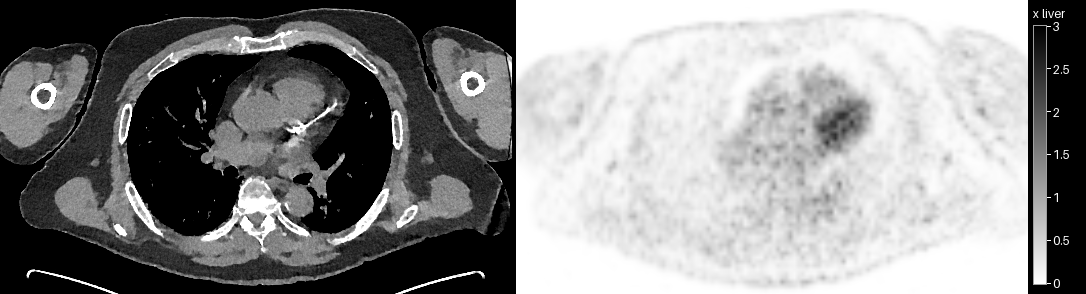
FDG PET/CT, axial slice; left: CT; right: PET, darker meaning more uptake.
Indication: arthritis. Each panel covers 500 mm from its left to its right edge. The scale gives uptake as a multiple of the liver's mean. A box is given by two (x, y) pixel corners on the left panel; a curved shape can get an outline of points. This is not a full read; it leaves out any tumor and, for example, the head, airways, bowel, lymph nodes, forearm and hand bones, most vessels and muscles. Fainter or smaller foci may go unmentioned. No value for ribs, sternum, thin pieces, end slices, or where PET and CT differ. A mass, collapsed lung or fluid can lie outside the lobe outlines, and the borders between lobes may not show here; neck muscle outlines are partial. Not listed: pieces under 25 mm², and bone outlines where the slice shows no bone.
Thoracic level.
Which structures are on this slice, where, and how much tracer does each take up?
Structures:
- Left lower lobe: (302, 184)-(375, 232); mean uptake 0.4 times the liver's
- Right lower lobe: (147, 175)-(240, 235); mean uptake 0.3 times the liver's
- Left upper lobe: (290, 44)-(392, 197); mean uptake 0.3 times the liver's
- Right upper lobe: (127, 53)-(258, 204); mean uptake 0.2 times the liver's
- Aorta: (235, 90)-(281, 129) and (285, 187)-(314, 217); mean uptake 0.8 times the liver's
- Main pulmonary artery: (275, 74)-(328, 119); mean uptake 0.9 times the liver's
- Pulmonary artery: (218, 139)-(265, 164); mean uptake 0.8 times the liver's
- Left deep back muscles: (266, 233)-(313, 256); mean uptake 0.4 times the liver's
- Right deep back muscles: (211, 233)-(257, 256); mean uptake 0.4 times the liver's
- Left humerus: (461, 70)-(486, 95); mean uptake 0.2 times the liver's
- Right humerus: (30, 83)-(56, 108); mean uptake 0.2 times the liver's
- Left scapula: (398, 207)-(417, 226)
- Sternum: (243, 33)-(285, 52)
- Vertebrae (parts of two levels): (239, 178)-(274, 203) and (261, 212)-(274, 227) and (241, 215)-(252, 227) and (252, 225)-(274, 243) and (281, 230)-(287, 237) and (227, 233)-(235, 238)
- Right ribs: (149, 55)-(177, 76) and (118, 102)-(131, 139) and outline (126, 180) (130, 180) (134, 185) (157, 232) (147, 226) (135, 212) (124, 189) and outline (234, 207) (238, 208) (240, 217) (225, 234) (214, 240) (198, 241) (198, 237) (205, 236) (226, 224) (233, 215)
- Left ribs: (357, 56)-(376, 72) and (392, 108)-(402, 147) and outline (386, 187) (388, 193) (385, 203) (362, 232) (352, 236) (350, 240) (336, 244) (329, 241) (342, 239) (356, 231) (361, 219) (377, 200) (378, 194) and outline (279, 206) (287, 219) (308, 231) (311, 236) (299, 235) (285, 226) (274, 213)